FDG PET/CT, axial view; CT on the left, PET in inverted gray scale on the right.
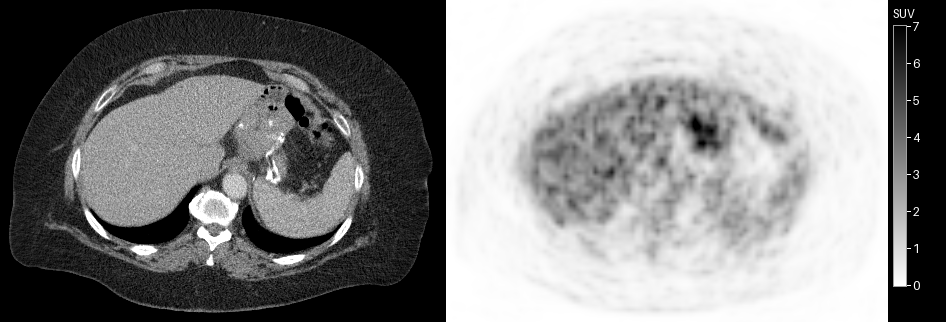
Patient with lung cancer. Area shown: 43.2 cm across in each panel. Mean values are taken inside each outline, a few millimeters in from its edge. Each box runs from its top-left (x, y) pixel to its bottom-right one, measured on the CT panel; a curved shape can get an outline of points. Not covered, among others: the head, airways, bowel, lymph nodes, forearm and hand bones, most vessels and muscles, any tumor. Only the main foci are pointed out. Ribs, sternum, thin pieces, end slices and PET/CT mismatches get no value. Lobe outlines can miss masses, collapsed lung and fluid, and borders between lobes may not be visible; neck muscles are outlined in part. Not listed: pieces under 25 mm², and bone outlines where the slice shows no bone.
Lower chest and upper abdomen.
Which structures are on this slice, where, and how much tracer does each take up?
[{"structure": "liver", "location": "(81, 75) to (263, 225)", "uptake": "SUVmean about 3.1"}, {"structure": "left lower lobe", "location": "outline (248, 208) (261, 228) (281, 237) (313, 238) (333, 233) (319, 244) (300, 250) (287, 253) (264, 250) (255, 244) (244, 228) (243, 212)", "uptake": "SUVmean about 1.2"}, {"structure": "right lower lobe", "location": "outline (194, 188) (197, 188) (188, 203) (187, 222) (170, 239) (132, 242) (115, 236) (100, 222) (118, 228) (151, 225) (170, 215)", "uptake": "SUVmean about 1.0"}, {"structure": "spleen", "location": "(254, 152) to (353, 236)", "uptake": "SUVmean about 2.2"}, {"structure": "stomach", "location": "(235, 84) to (293, 168)", "uptake": "SUVmean about 3.9; within 1 cm of its outline or inside it: peak over SUV 7, where the scale ends"}, {"structure": "aorta", "location": "(223, 174) to (247, 199)", "uptake": "SUVmean about 2.5"}, {"structure": "inferior vena cava", "location": "(192, 161) to (207, 174)"}, {"structure": "left deep back muscles", "location": "(217, 245) to (260, 274)", "uptake": "SUVmean about 0.6"}, {"structure": "right deep back muscles", "location": "(157, 240) to (207, 268)", "uptake": "SUVmean about 0.8"}, {"structure": "vertebrae (parts of three levels)", "location": "(206, 191) to (230, 202) and (196, 206) to (236, 225) and (198, 231) to (230, 248) and (208, 255) to (213, 265)"}, {"structure": "right ribs", "location": "(95, 89) to (114, 110) and (72, 151) to (79, 179) and (86, 211) to (110, 239) and (132, 246) to (157, 254)"}, {"structure": "left ribs", "location": "(334, 115) to (350, 134) and (355, 168) to (362, 190) and (329, 218) to (350, 245) and (272, 255) to (304, 264)"}]